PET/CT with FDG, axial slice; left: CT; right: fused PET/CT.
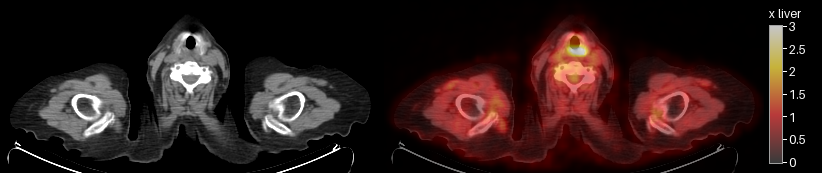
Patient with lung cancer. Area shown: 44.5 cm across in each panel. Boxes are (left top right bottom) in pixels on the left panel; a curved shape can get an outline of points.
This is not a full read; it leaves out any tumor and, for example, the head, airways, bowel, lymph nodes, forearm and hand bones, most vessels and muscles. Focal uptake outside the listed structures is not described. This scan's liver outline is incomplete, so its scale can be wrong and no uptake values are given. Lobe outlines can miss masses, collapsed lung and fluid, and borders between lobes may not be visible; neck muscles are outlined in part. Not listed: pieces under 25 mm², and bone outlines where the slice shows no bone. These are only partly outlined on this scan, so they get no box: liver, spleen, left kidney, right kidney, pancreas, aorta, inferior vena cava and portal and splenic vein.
The slice passes through the middle of the neck.
The left humerus is at (271 91 304 120). Right humerus: (72 94 100 119). The left scapula is at (266 114 290 133). Right scapula at (86 113 112 135). The cervical vertebra is at (170 61 210 92).